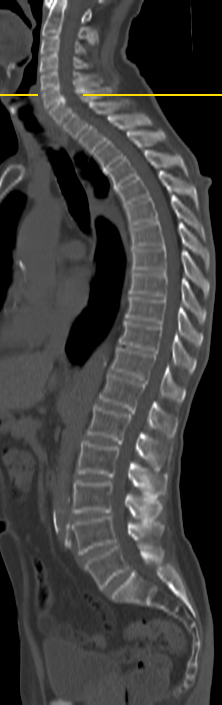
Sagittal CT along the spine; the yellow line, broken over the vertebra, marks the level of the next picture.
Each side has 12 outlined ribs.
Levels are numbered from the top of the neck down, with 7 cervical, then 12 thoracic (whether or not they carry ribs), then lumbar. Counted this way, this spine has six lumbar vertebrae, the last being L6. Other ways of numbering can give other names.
Level: C6.
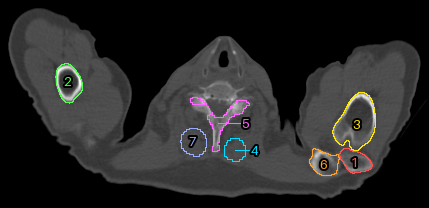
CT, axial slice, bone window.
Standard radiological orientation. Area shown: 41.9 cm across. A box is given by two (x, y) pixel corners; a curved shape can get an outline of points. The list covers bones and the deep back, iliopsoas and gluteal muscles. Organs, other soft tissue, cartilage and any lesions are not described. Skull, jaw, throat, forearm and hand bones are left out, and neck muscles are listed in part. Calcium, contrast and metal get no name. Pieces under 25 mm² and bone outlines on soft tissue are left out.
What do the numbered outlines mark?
1: left scapula
2: right humerus
3: left humerus
4: left deep back muscles (part)
5: C7 vertebra
6: left clavicle
7: right deep back muscles (part)
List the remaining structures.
C6 vertebra: (190, 82)-(251, 102) and (192, 105)-(211, 114)